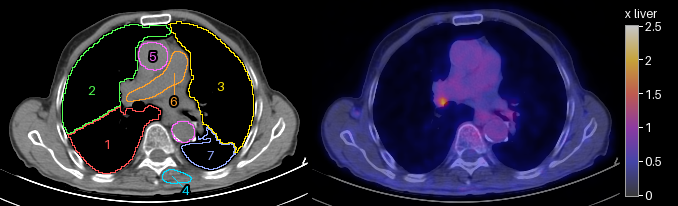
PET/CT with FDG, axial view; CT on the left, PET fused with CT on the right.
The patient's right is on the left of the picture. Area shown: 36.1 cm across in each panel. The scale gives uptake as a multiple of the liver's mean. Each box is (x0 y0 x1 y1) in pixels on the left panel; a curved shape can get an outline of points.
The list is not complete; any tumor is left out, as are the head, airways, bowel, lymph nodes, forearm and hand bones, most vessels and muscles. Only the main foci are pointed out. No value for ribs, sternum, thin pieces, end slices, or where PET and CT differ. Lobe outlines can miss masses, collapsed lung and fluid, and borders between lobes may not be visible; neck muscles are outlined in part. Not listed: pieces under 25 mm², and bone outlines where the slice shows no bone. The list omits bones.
The slice passes through the chest.
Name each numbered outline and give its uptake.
1: lower lobe of the right lung, about 0.2 x liver
2: upper lobe of the right lung, about 0.2 x liver
3: upper lobe of the left lung, about 0.2 x liver
4: left paraspinal muscles, about 0.3 x liver
5: aorta, about 0.8 x liver
6: pulmonary artery, about 0.8 x liver
7: lower lobe of the left lung, about 0.2 x liver
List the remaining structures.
Right paraspinal muscles: (127 168 153 183); about 0.3 x liver